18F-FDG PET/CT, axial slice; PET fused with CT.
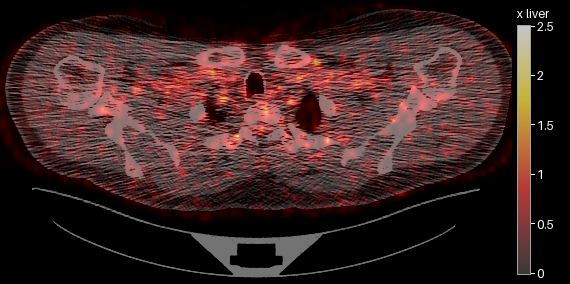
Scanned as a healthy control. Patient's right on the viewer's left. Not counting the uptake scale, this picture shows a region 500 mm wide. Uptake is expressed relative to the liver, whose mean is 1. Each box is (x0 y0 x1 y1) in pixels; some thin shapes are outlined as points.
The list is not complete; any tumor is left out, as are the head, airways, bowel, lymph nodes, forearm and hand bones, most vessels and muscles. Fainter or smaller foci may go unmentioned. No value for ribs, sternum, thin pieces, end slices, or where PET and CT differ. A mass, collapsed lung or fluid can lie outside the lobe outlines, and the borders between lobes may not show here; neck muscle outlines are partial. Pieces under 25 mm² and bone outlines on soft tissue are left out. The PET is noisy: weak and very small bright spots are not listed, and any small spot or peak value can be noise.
Level of the thoracic inlet.
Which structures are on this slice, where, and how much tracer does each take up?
Anatomy and uptake:
Left upper lobe: (301 102 314 119)
Right thyroid lobe: (240 66 252 75)
Left deep back muscles: (268 144 297 174); mean uptake 0.3 times the liver's
Right deep back muscles: (224 143 256 173); mean uptake 0.2 times the liver's
Left clavicle: (274 45 312 67); mean uptake 0.5 times the liver's
Right clavicle: (194 47 243 66); mean uptake 0.4 times the liver's
Left humerus: (414 47 461 101); mean uptake 0.3 times the liver's
Right humerus: (53 55 104 109); mean uptake 0.3 times the liver's
Left scapula: outline 414,85 436,104 432,109 416,114 415,128 393,151 390,170 380,173 376,162 385,151 388,140 383,134 374,133 382,130 and (342 146 365 162); mean uptake 0.3 times the liver's
Right scapula: outline 105,90 115,98 124,100 130,107 130,116 144,128 143,130 151,131 143,132 137,129 126,135 124,143 140,164 141,176 132,176 126,172 123,150 105,133 108,117 101,114 91,115 88,112 88,109 and (156 142 177 162); mean uptake 0.4 times the liver's
Vertebrae (parts of two levels): (243 101 280 123) and (226 127 251 148) and (271 129 297 151) and (243 135 256 142) and (271 135 277 139); mean uptake 0.7 times the liver's
Right ribs: (189 104 203 120) and (203 131 230 148)
Left ribs: (320 95 334 114) and (286 123 333 147)